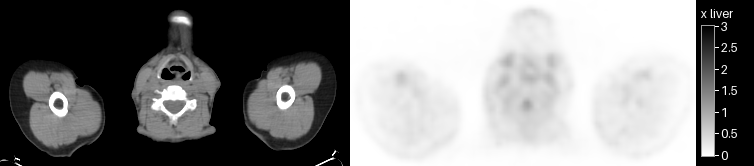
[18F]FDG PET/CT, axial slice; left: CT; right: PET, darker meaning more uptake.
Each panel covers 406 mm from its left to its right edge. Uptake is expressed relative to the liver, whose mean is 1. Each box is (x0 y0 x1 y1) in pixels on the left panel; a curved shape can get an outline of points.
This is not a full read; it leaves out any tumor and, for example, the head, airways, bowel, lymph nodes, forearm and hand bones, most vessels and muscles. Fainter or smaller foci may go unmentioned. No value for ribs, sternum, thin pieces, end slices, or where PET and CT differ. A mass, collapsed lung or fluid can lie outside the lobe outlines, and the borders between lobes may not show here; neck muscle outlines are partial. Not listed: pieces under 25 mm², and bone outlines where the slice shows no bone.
Middle of the neck.
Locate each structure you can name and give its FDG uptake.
Left humerus (277 84 295 108): mean uptake 0.3 times the liver's. Right humerus, (49 91 66 115), mean uptake 0.3 times the liver's. The cervical vertebrae (parts of two levels) are at (167 86 183 98) and outline 163,90 175,99 164,99 161,102 168,112 174,115 183,109 187,102 180,98 184,93 187,101 195,100 195,107 185,110 173,122 164,111 152,108 153,99 161,97 156,91.